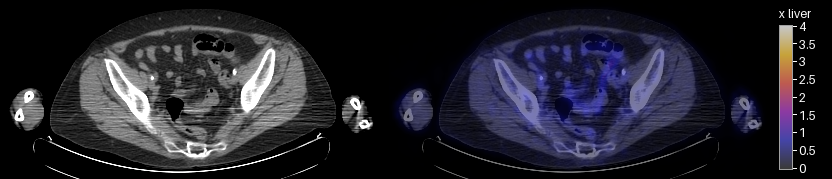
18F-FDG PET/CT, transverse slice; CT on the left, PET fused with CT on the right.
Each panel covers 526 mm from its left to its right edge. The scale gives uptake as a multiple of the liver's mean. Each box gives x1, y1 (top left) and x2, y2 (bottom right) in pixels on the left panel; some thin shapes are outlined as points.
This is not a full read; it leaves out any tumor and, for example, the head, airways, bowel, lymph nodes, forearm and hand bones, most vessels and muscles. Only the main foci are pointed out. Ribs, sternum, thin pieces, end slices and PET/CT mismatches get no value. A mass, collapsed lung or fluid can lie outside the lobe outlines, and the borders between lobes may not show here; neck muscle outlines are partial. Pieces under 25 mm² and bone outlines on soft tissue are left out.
The slice passes through the pelvis.
[{"structure": "left iliac artery", "location": "x1=233 y1=69 x2=236 y2=74"}, {"structure": "right iliac artery", "location": "x1=150 y1=76 x2=153 y2=80"}, {"structure": "left iliac vein", "location": "x1=230 y1=75 x2=236 y2=83"}, {"structure": "right iliac vein", "location": "x1=148 y1=81 x2=155 y2=91"}, {"structure": "left gluteus maximus", "location": "outline 291,102 299,104 298,111 292,117 262,131 236,148 228,147 235,137 261,116", "uptake": "about 0.2 x liver"}, {"structure": "right gluteus maximus", "location": "outline 90,112 106,114 157,141 164,147 167,154 160,154 108,134 95,123", "uptake": "about 0.3 x liver"}, {"structure": "left gluteus medius", "location": "outline 291,54 297,58 301,68 303,78 301,95 257,113 268,96 282,82", "uptake": "about 0.3 x liver"}, {"structure": "right gluteus medius", "location": "outline 89,67 93,68 102,91 132,118 132,122 111,113 90,111 85,108 81,97 81,85 82,75", "uptake": "about 0.3 x liver"}, {"structure": "left gluteus minimus", "location": "outline 282,51 288,53 283,74 272,90 262,97 264,89 275,72 277,56", "uptake": "about 0.3 x liver"}, {"structure": "right gluteus minimus", "location": "outline 97,63 102,64 110,83 126,107 119,104 105,89 97,72"}, {"structure": "left iliopsoas muscle", "location": "outline 269,43 270,47 251,76 245,82 241,82 237,78 238,69", "uptake": "about 0.3 x liver"}, {"structure": "right iliopsoas muscle", "location": "outline 110,54 136,71 144,73 147,78 145,88 141,90 134,86 110,58", "uptake": "about 0.3 x liver"}, {"structure": "left iliac bone", "location": "x1=241 y1=49 x2=274 y2=112", "uptake": "about 0.4 x liver"}, {"structure": "right iliac bone", "location": "outline 105,59 113,61 124,77 146,97 152,129 149,130 138,119 115,90", "uptake": "about 0.5 x liver"}, {"structure": "sacrum", "location": "x1=164 y1=137 x2=226 y2=157", "uptake": "about 0.3 x liver"}]